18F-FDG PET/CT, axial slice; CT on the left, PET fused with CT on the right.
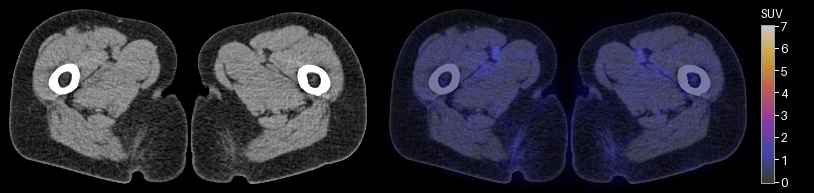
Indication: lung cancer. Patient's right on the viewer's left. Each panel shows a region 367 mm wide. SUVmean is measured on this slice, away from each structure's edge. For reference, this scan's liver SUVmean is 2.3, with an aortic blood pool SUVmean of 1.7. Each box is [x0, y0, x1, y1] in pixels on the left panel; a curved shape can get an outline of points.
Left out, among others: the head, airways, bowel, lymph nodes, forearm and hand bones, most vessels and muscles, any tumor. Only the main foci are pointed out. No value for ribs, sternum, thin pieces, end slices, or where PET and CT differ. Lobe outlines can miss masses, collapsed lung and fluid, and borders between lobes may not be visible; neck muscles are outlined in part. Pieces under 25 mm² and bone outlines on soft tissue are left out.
Level of the upper thighs, below the pelvic bones.
Outlined structures:
- Left gluteus maximus: [255, 104, 325, 156]; SUVmean 0.5
- Right gluteus maximus: [51, 107, 119, 156]; SUVmean 0.5
- Left femur: [298, 64, 329, 95]; SUVmean 0.7
- Right femur: [49, 64, 79, 94]; SUVmean 0.6